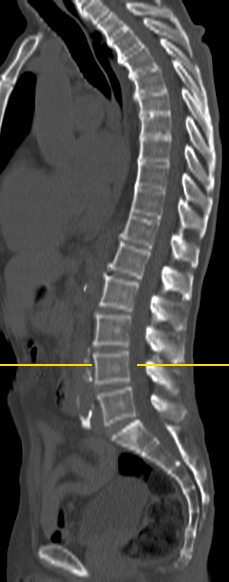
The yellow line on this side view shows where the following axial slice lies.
The line runs through the body of L4.
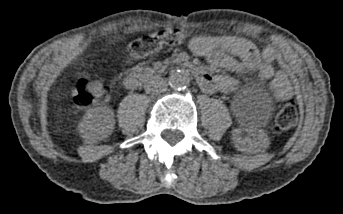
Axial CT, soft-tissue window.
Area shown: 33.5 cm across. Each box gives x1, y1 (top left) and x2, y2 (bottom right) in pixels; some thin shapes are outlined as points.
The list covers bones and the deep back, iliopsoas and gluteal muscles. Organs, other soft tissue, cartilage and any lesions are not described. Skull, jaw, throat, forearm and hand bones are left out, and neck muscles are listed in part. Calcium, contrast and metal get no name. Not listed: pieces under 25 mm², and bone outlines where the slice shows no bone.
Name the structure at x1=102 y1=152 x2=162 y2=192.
Right paraspinal muscles.
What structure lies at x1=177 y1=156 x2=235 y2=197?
Left paraspinal muscles.
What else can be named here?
Right psoas muscle: x1=119 y1=93 x2=148 y2=132
Left psoas muscle: x1=199 y1=96 x2=228 y2=138
Part of L3: x1=159 y1=148 x2=165 y2=161
L4: outline 166,96 191,98 196,111 196,133 211,146 215,158 192,144 189,149 184,147 175,153 167,166 166,152 160,144 151,158 142,143 121,146 144,133 154,106